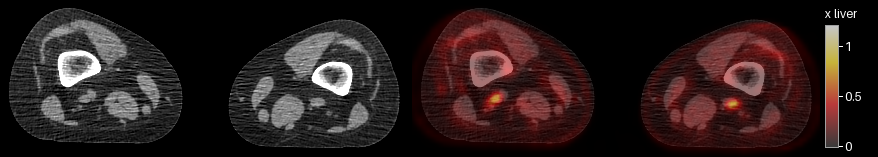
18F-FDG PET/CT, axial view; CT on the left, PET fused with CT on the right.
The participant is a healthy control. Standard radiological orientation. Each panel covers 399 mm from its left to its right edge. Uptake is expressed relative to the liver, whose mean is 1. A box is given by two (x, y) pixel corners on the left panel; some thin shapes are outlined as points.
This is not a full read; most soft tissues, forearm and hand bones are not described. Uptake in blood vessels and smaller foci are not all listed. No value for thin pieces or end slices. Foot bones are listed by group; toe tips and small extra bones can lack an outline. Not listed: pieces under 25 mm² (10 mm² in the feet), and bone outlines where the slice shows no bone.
The slice passes through the thighs.
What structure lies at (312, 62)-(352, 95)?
Left femur, mean uptake 0.1 times the liver's.
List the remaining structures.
Right femur: (58, 50)-(100, 86); mean uptake 0.2 times the liver's